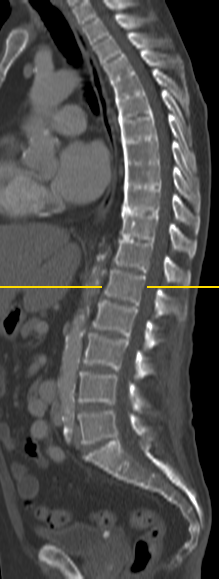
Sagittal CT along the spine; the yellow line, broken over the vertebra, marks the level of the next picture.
The slice is at L1.
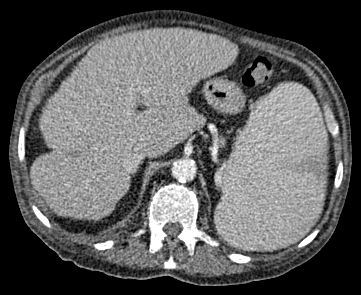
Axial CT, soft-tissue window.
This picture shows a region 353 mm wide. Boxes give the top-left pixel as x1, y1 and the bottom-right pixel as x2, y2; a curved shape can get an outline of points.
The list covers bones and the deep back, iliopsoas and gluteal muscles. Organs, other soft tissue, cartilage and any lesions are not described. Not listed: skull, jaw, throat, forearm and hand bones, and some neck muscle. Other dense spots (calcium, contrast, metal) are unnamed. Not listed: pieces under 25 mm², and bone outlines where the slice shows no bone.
On this slice:
Part of T12: x1=165 y1=259 x2=174 y2=267
L1 vertebra: x1=150 y1=185 x2=218 y2=253
Left 10th rib: x1=335 y1=162 x2=341 y2=187
Left 11th rib: x1=299 y1=231 x2=318 y2=245
Left 12th rib: x1=230 y1=254 x2=249 y2=262
Right 10th rib: x1=19 y1=128 x2=23 y2=159
Right 11th rib: x1=33 y1=205 x2=49 y2=225
Right 12th rib: x1=95 y1=242 x2=112 y2=248
Left deep back muscles: x1=179 y1=246 x2=229 y2=273
Right deep back muscles: x1=110 y1=240 x2=163 y2=267